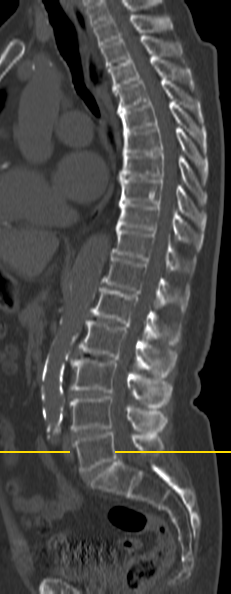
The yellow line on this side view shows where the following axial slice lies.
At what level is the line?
The slice is at L5.
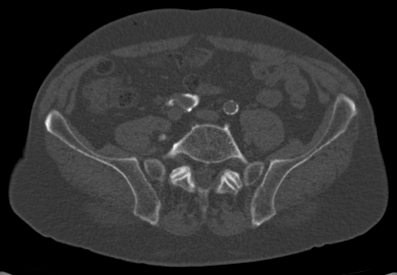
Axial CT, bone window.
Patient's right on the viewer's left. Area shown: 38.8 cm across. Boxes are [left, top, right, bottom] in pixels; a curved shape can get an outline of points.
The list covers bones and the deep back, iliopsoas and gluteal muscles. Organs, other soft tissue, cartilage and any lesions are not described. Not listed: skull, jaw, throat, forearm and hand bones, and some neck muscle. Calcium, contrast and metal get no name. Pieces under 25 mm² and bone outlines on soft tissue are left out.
[{"structure": "L5", "location": "[167, 123, 246, 162] and [173, 173, 194, 192] and [218, 176, 237, 193] and [199, 190, 207, 210]"}, {"structure": "left iliac bone", "location": "outline 339,93 354,102 357,113 341,135 284,176 274,196 274,215 253,227 250,203 270,160 294,159 311,150 329,125"}, {"structure": "right iliac bone", "location": "outline 51,110 57,110 63,116 69,129 91,151 105,157 137,159 144,178 160,200 157,224 150,224 133,213 135,196 121,173 78,152 48,132 44,122"}, {"structure": "sacrum", "location": "[223, 162, 263, 185] and [144, 159, 166, 181] and [170, 168, 186, 179]"}, {"structure": "left paraspinal muscles", "location": "[212, 197, 246, 233]"}, {"structure": "right paraspinal muscles", "location": "[162, 190, 198, 233]"}, {"structure": "left gluteus maximus", "location": "[284, 202, 318, 222]"}, {"structure": "right gluteus maximus", "location": "[82, 202, 131, 227]"}, {"structure": "left gluteus medius", "location": "outline 350,126 355,130 355,139 346,167 320,192 295,204 284,204 279,196 287,180 328,150"}, {"structure": "right gluteus medius", "location": "[44, 136, 131, 204]"}, {"structure": "left iliopsoas muscle", "location": "[241, 110, 281, 147] and outline 327,108 328,125 311,149 289,156 273,155 293,140 308,139"}, {"structure": "right iliopsoas muscle", "location": "[101, 117, 161, 155]"}]